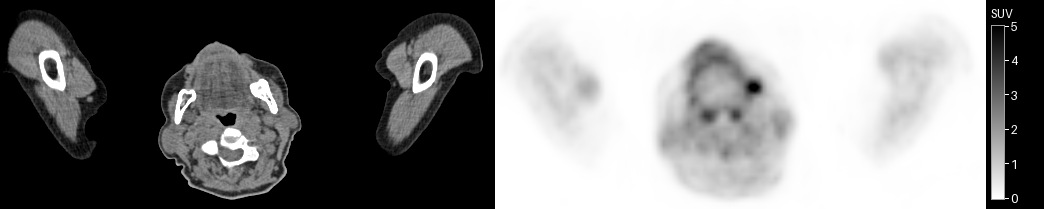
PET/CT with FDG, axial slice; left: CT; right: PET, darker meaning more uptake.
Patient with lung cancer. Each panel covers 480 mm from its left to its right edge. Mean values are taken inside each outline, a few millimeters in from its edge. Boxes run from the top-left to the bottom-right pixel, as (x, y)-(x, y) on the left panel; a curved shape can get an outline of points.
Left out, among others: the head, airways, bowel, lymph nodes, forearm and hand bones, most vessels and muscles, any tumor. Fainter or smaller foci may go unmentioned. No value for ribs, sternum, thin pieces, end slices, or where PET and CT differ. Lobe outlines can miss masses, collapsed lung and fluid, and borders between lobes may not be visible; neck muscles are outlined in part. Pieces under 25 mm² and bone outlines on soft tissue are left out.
Level of the upper cervical spine.
Outlined structures:
Left humerus: (413, 50)-(437, 92); SUVmean about 0.9
Right humerus: (39, 48)-(64, 90); SUVmean about 0.9
Cervical vertebrae (parts of two levels): (224, 129)-(240, 136) and (221, 137)-(257, 166) and (203, 141)-(216, 152)
A focus of increased uptake lies at the level of the upper neck, over 4 cm in front of the spine, at (251, 81)-(265, 93); peak over SUV 5, where the scale ends. There is a focus of increased uptake at the level of the upper neck, near the midline, in front of the spine (peak SUV 3.8 in this picture), at (238, 111)-(244, 117). A focus of increased uptake lies at the level of the upper neck, right of the midline, in front of the spine, at (208, 112)-(216, 120); peak SUV 3.8 in this picture.